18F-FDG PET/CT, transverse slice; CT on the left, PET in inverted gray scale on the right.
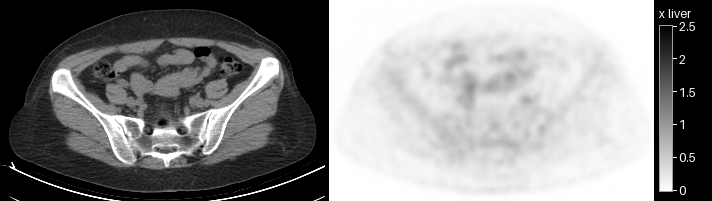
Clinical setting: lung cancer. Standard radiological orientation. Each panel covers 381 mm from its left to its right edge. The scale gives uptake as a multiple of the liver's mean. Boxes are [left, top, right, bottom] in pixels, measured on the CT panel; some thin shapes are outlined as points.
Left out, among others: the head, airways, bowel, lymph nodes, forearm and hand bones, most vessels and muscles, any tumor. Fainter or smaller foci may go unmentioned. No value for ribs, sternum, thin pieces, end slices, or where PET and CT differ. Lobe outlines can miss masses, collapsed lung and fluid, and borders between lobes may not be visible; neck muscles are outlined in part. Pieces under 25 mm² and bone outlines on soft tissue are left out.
Pelvis.
Anatomy and uptake:
- Left iliac artery: [197, 90, 206, 97]
- Right iliac artery: [128, 88, 138, 99]
- Left iliac vein: [192, 97, 204, 107]
- Right iliac vein: [127, 99, 138, 106]
- Left deep back muscles: [173, 158, 187, 166]
- Right deep back muscles: [140, 156, 162, 168]
- Left gluteus maximus: [206, 124, 269, 162]; mean uptake 0.2 times the liver's
- Right gluteus maximus: [65, 134, 115, 164]; mean uptake 0.3 times the liver's
- Left gluteus medius: [225, 81, 280, 136]; mean uptake 0.2 times the liver's
- Right gluteus medius: [51, 94, 107, 144]; mean uptake 0.3 times the liver's
- Left iliopsoas: [205, 72, 255, 107]; mean uptake 0.2 times the liver's
- Right iliopsoas: [78, 84, 126, 114]; mean uptake 0.3 times the liver's
- Left ilium: outline 266,58 276,60 277,74 235,108 225,124 217,146 205,154 202,135 208,124 210,111 232,104 254,80; mean uptake 0.5 times the liver's
- Right ilium: outline 60,69 69,71 75,87 97,110 118,117 116,121 129,142 134,157 131,164 121,161 115,155 104,127 89,110 72,98 53,90 52,77; mean uptake 0.5 times the liver's
- Sacrum: [117, 112, 209, 166]; mean uptake 0.6 times the liver's